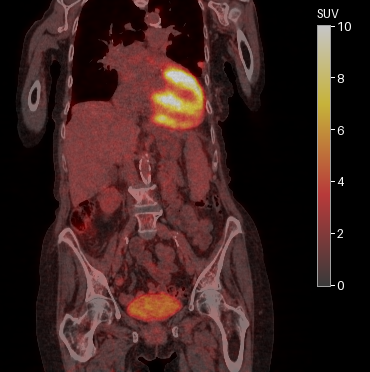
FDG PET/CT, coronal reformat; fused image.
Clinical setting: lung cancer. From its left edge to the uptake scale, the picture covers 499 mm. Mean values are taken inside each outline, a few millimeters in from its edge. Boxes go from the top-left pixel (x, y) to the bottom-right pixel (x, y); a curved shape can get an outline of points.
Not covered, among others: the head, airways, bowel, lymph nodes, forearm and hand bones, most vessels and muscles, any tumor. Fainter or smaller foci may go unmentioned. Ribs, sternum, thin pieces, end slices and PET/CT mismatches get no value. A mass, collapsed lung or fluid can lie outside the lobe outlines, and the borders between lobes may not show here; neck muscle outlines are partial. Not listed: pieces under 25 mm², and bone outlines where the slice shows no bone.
The plane lies in the middle of the trunk.
Urinary bladder (127, 294) to (181, 320): peak SUV 5.7 in this picture. The gallbladder is at (107, 173) to (111, 177). Right kidney (98, 188) to (119, 212): SUVmean 2.2. Liver (65, 114) to (139, 205): SUVmean 1.8. Right lower lobe at (74, 93) to (109, 101). Right middle lobe, (72, 55) to (115, 98), SUVmean 0.5. Left upper lobe (148, 0) to (203, 75): SUVmean 0.5. The right upper lobe is at (73, 0) to (137, 60), SUVmean 0.4. The pancreas is at outline (162, 158) (170, 161) (171, 165) (180, 175) (181, 182) (177, 180) (174, 175) (169, 173) (167, 169) (162, 167) (164, 162), SUVmean 1.7. The spleen is at (183, 132) to (210, 200), SUVmean 1.8. The stomach is at (152, 130) to (180, 160), SUVmean 1.7. Myocardium, outline (168, 66) (180, 69) (192, 80) (203, 107) (203, 114) (198, 122) (194, 120) (199, 112) (199, 104) (194, 97) (193, 87) (190, 83) (185, 83) (179, 75) (164, 75) (162, 73) (163, 70) and outline (151, 95) (165, 106) (167, 112) (171, 114) (176, 121) (180, 121) (179, 124) (165, 117) (154, 108) (149, 101), SUVmean 6.7. The left atrium is at (122, 57) to (156, 88), SUVmean 1.8. Right atrium, (116, 82) to (145, 110), SUVmean 1.5. Left ventricle (151, 74) to (198, 128): SUVmean 5.8. Right ventricle, (145, 102) to (166, 122), SUVmean 4.3. Aorta, (139, 153) to (150, 182) and (147, 13) to (158, 23), SUVmean 1.8. Left iliac artery: (169, 229) to (182, 251). Right iliac artery: (116, 235) to (128, 251). Left iliac vein, (155, 221) to (168, 238) and (185, 259) to (193, 275), SUVmean 1.5. Right iliac vein (122, 218) to (135, 237) and (112, 250) to (120, 272): SUVmean 1.3. Inferior vena cava (121, 149) to (137, 183) and (115, 103) to (137, 124) and (127, 196) to (132, 204): SUVmean 1.8. The portal and splenic vein is at (158, 159) to (163, 163). The pulmonary artery is at (110, 44) to (144, 57) and (148, 28) to (162, 47), SUVmean 1.5. The left gluteus medius is at (232, 235) to (249, 298), SUVmean 0.8. Right gluteus medius, (57, 245) to (74, 316), SUVmean 0.8. Left gluteus minimus (221, 249) to (236, 299): SUVmean 0.8. The right gluteus minimus is at outline (73, 257) (81, 263) (86, 281) (81, 305) (72, 313) (68, 313) (76, 301) (77, 286) (79, 285), SUVmean 0.9. The left iliopsoas is at outline (221, 237) (223, 240) (217, 253) (197, 273) (190, 261) (183, 256) (181, 239) (184, 239) (197, 257) (204, 258) (211, 253), SUVmean 1.3. Right iliopsoas (85, 236) to (116, 273): SUVmean 1.2. Left ilium and acetabulum, outline (230, 216) (239, 222) (241, 232) (231, 238) (225, 250) (218, 274) (220, 288) (217, 289) (217, 292) (208, 290) (199, 296) (197, 295) (193, 300) (193, 308) (190, 310) (188, 306) (190, 305) (191, 293) (197, 278) (218, 253) (224, 240) (226, 224), SUVmean 1.2. Left inferior pubic (ischiopubic) ramus at (171, 325) to (176, 337). Right ilium and acetabulum outline (63, 228) (71, 230) (84, 258) (104, 276) (107, 288) (119, 311) (118, 318) (115, 316) (115, 311) (108, 307) (106, 303) (100, 301) (87, 302) (85, 300) (87, 281) (82, 263) (67, 243) (58, 242) (58, 236): SUVmean 1.2. Right inferior pubic (ischiopubic) ramus: (132, 331) to (138, 341). The left femur is at (196, 290) to (248, 371), SUVmean 0.8. Right femur, (59, 299) to (111, 361), SUVmean 0.9. Left humerus outline (234, 6) (237, 6) (240, 10) (237, 26) (246, 39) (251, 53) (252, 70) (249, 79) (239, 55) (236, 26) (229, 19) (229, 10): SUVmean 0.4. Right humerus, (28, 80) to (39, 110), SUVmean 0.5. Left scapula (208, 0) to (229, 25) and (236, 0) to (246, 2): SUVmean 1.2. Right scapula at outline (57, 0) (62, 0) (62, 2) (67, 5) (73, 3) (74, 1) (80, 0) (74, 3) (67, 10) (67, 27) (65, 30) (61, 31) (58, 31) (58, 28) (65, 23) (65, 11). The vertebrae (parts of four levels) are at (134, 0) to (147, 3) and (136, 3) to (142, 6) and (129, 186) to (154, 206) and (135, 209) to (161, 231), SUVmean 1.9. Right ribs: (80, 0) to (86, 5) and (72, 18) to (76, 34) and (68, 44) to (73, 62) and (68, 76) to (71, 88) and (63, 103) to (68, 113) and (61, 126) to (64, 137) and (62, 156) to (67, 170). Left ribs: (199, 1) to (203, 10) and (204, 27) to (206, 38) and (204, 46) to (207, 62) and (204, 74) to (208, 85) and (206, 101) to (211, 113) and (211, 128) to (213, 143) and (213, 151) to (217, 165).